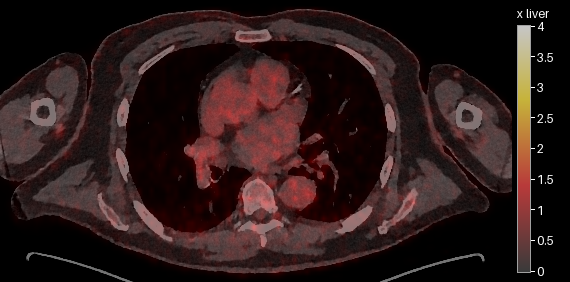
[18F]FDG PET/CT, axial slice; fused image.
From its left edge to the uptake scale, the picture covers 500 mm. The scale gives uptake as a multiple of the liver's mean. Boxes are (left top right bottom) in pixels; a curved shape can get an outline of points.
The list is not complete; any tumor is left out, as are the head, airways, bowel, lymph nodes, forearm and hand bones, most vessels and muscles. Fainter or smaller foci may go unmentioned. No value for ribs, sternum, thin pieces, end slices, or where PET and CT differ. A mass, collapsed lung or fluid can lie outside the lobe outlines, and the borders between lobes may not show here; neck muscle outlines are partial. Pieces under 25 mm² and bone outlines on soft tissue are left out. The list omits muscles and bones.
Chest.
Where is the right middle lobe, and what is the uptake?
At (126 79 198 200); mean uptake 0.1 times the liver's.
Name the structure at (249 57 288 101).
Junction of the right ventricular outflow tract and the main pulmonary artery, mean uptake 0.7 times the liver's.
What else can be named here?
Aorta: (212 82 255 123) and (279 176 315 207); mean uptake 0.9 times the liver's
Left atrium: (231 122 288 164); mean uptake 0.7 times the liver's
Left lower lobe: (290 158 378 221); mean uptake 0.2 times the liver's
Right atrium: (200 83 216 121)
Left upper lobe: (255 41 387 175); mean uptake 0.2 times the liver's
Right lower lobe: (149 168 249 232); mean uptake 0.3 times the liver's
Right upper lobe: (141 42 235 86) and (135 182 158 209); mean uptake 0.1 times the liver's